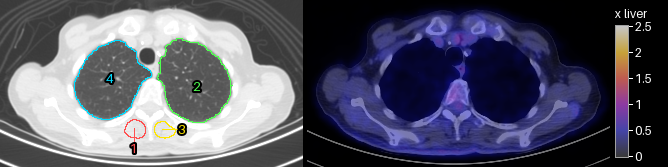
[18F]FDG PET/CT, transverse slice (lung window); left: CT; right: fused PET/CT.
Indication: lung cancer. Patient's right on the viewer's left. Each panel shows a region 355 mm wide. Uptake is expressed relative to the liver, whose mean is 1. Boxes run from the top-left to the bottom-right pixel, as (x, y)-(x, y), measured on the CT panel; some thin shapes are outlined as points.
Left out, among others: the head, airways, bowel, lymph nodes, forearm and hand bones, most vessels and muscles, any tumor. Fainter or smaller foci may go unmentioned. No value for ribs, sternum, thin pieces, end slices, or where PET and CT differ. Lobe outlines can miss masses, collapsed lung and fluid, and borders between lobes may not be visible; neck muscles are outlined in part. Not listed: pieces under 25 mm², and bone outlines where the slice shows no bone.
Thoracic level.
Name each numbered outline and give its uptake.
1: right paraspinal muscles, about 0.4 x liver
2: upper lobe of the left lung, about 0.2 x liver
3: left paraspinal muscles, about 0.3 x liver
4: upper lobe of the right lung, about 0.2 x liver
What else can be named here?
Left clavicle: (163, 19)-(180, 33)
Right clavicle: (118, 17)-(139, 34); about 0.4 x liver
Left scapula: outline (250, 100) (257, 101) (259, 105) (248, 109) (240, 119) (226, 128) (220, 145) (215, 145) (209, 135) (190, 140) (197, 131) (213, 130) (238, 118)
Right scapula: outline (50, 97) (55, 99) (59, 110) (67, 118) (81, 126) (104, 130) (111, 140) (94, 137) (88, 145) (84, 144) (77, 129) (52, 105) (44, 103)
Vertebrae (parts of two levels): (138, 80)-(161, 104) and (154, 111)-(162, 114) and (136, 112)-(163, 139) and (168, 120)-(176, 126); about 0.6 x liver
Right ribs: (104, 32)-(115, 43) and (73, 56)-(83, 74) and (69, 86)-(73, 97) and (105, 103)-(136, 127) and (78, 109)-(88, 118)
Left ribs: (188, 28)-(202, 42) and (223, 60)-(233, 74) and (232, 84)-(236, 96) and outline (162, 105) (175, 117) (189, 123) (201, 124) (205, 129) (189, 127) (183, 123) (177, 122) (164, 112) and (220, 108)-(229, 117)